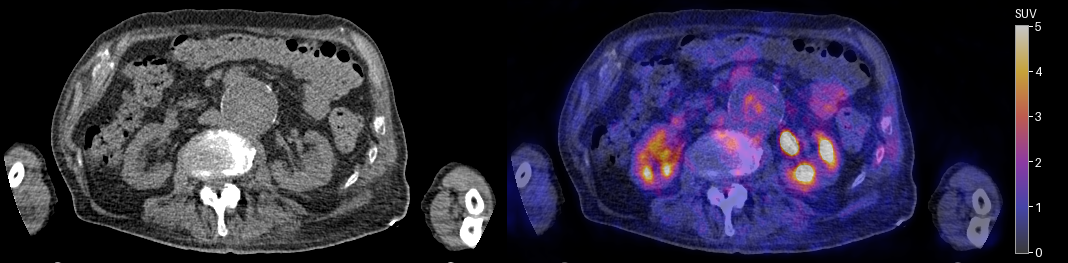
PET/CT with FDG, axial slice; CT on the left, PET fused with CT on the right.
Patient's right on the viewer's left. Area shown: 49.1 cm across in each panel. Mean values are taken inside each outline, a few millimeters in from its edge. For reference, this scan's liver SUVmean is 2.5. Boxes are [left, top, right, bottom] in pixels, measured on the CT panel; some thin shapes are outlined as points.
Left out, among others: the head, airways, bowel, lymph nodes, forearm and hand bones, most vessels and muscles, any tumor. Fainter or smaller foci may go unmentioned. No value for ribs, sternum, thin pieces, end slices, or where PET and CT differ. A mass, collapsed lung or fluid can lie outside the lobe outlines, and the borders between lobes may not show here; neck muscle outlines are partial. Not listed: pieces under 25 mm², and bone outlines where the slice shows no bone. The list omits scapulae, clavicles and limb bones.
Abdomen.
Left kidney [271, 131, 334, 191]: SUVmean 4.0, above the liver. The right kidney is at [121, 123, 171, 188], SUVmean 2.6, similar to the liver. Pancreas at [180, 98, 203, 108]. Aorta [223, 78, 277, 134]: SUVmean 1.5, below the liver. Inferior vena cava [198, 109, 220, 123]: SUVmean 1.4, below the liver. Left deep back muscles [229, 194, 293, 239]: SUVmean 0.9. Right deep back muscles [151, 201, 214, 237]: SUVmean 0.8. Left psoas [254, 148, 270, 182]: SUVmean 0.8. The right psoas is at [174, 161, 187, 188], SUVmean 0.8. Vertebrae (parts of two levels) [201, 131, 254, 174] and [226, 184, 239, 205] and [200, 188, 208, 197] and [204, 189, 234, 234]: SUVmean 0.9. The left ribs are at [374, 117, 384, 133] and [369, 148, 376, 160] and [346, 172, 357, 185].
Increased uptake in or close to the left kidney lies at [273, 131, 291, 154], [287, 164, 306, 182] and [313, 139, 326, 163]; brightest of these: peak above SUV 5, the top of the scale. On PET there is increased uptake at [136, 167, 144, 178] and [156, 163, 163, 175], in or next to the right kidney (highest among them: peak above SUV 5, the top of the scale).